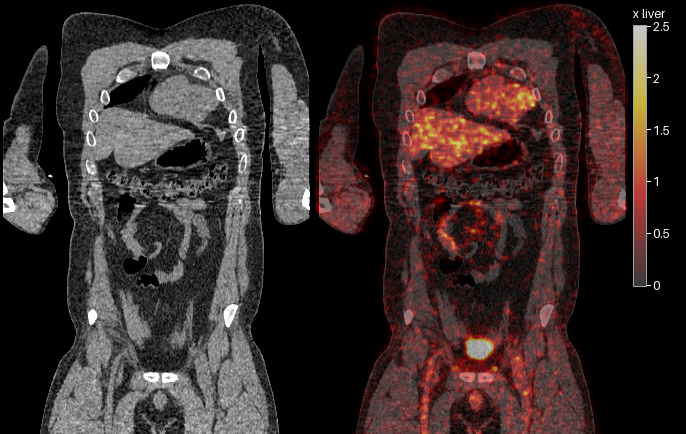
[18F]FDG PET/CT, coronal reformat; CT on the left, PET fused with CT on the right.
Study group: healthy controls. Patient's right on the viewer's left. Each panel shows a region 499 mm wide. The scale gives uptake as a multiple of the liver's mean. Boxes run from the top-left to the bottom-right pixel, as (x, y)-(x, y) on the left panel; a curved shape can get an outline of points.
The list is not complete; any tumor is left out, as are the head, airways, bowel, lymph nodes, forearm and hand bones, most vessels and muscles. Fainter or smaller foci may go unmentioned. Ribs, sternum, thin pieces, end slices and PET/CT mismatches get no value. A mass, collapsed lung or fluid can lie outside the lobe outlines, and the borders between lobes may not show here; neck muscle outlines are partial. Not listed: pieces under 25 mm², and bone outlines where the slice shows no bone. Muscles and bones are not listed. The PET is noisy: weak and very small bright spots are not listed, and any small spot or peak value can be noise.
The plane lies in the front part of the trunk.
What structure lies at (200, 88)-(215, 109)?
Myocardium, peak uptake 2.1 times the liver's mean.
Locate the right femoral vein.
At (118, 371)-(121, 374).
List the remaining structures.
Stomach: (154, 138)-(211, 171); mean uptake 0.2 times the liver's; in or next to it: peak uptake 2.1 times the liver's mean
Right external iliac or femoral artery: (112, 355)-(119, 376)
Right middle lobe: (107, 76)-(148, 106); mean uptake 0.2 times the liver's
Left femoral vein: (195, 361)-(203, 379)
Left external iliac or femoral artery: (200, 350)-(209, 380)
Liver: (94, 108)-(193, 168); mean uptake on this slice 1.0 times the whole liver's mean
Right ventricle: (151, 76)-(205, 121); mean uptake 0.8 times the liver's
There is increased uptake at (150, 340)-(176, 358) (peak above 2.5 times the liver's mean, the top of the scale).